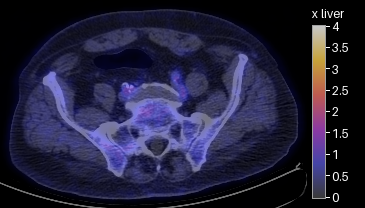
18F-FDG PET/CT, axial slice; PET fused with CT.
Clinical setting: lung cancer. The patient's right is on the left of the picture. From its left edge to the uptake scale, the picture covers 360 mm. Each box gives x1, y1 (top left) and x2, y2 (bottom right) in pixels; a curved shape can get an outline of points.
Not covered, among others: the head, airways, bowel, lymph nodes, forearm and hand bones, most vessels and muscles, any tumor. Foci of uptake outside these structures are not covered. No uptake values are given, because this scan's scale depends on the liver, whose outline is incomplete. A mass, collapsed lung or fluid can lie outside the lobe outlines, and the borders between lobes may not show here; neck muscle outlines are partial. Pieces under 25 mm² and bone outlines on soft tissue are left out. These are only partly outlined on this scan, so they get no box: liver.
Pelvis.
| Structure | Location |
|---|---|
| left iliac artery | x1=172 y1=71 x2=178 y2=79 |
| right iliac artery | x1=122 y1=83 x2=128 y2=90 |
| left iliac vein | x1=172 y1=82 x2=185 y2=99 |
| right iliac vein | x1=118 y1=90 x2=127 y2=100 |
| left deep back muscles | x1=164 y1=155 x2=187 y2=179 |
| right deep back muscles | x1=126 y1=158 x2=153 y2=181 |
| left gluteus maximus | x1=212 y1=144 x2=250 y2=164 |
| right gluteus maximus | x1=60 y1=162 x2=105 y2=179 |
| left gluteus medius | x1=211 y1=73 x2=273 y2=151 |
| right gluteus medius | x1=24 y1=97 x2=102 y2=163 |
| left gluteus minimus | x1=241 y1=65 x2=253 y2=98 |
| right gluteus minimus | outline 45,89 50,93 53,99 60,120 51,113 44,99 42,93 |
| left iliacus | outline 234,59 237,66 230,98 220,111 211,115 202,105 214,92 223,88 224,72 |
| left psoas | x1=184 y1=73 x2=207 y2=95 |
| right iliopsoas | x1=62 y1=85 x2=115 y2=127 |
| left ilium | outline 242,54 247,60 242,71 238,103 209,143 204,161 194,171 186,154 205,127 203,116 215,119 231,102 239,55 |
| right ilium | outline 52,72 66,110 75,122 89,131 106,124 105,137 126,159 120,176 108,169 103,153 59,113 53,93 43,83 44,77 |
| sacrum | x1=106 y1=98 x2=203 y2=160 |